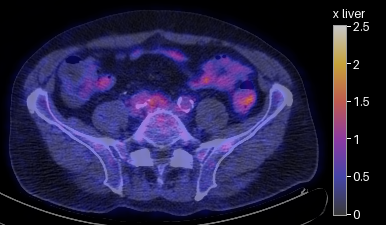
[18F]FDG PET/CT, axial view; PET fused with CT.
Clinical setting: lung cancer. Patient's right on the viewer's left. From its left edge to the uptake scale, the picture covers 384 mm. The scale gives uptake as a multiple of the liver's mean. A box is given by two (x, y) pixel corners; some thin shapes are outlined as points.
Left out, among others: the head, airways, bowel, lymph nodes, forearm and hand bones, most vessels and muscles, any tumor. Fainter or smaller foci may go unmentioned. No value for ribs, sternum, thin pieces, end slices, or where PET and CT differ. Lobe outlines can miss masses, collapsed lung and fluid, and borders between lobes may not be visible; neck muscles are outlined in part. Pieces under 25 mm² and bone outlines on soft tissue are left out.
The slice passes through the pelvis.
Left common iliac artery: (177, 96)-(193, 111). Right common iliac artery: (132, 93)-(151, 107). Left common iliac vein at (157, 100)-(184, 117). The right common iliac vein is at (128, 107)-(139, 116). Left deep back muscles, (166, 172)-(193, 200), mean uptake 0.4 times the liver's. Right deep back muscles, (125, 167)-(155, 198), mean uptake 0.3 times the liver's. Left gluteus maximus (218, 176)-(252, 194): mean uptake 0.3 times the liver's. Right gluteus maximus: (74, 178)-(102, 192). Left gluteus medius, outline (283, 110) (287, 112) (286, 124) (274, 150) (254, 168) (233, 177) (222, 177) (220, 170) (223, 164), mean uptake 0.3 times the liver's. The right gluteus medius is at (35, 118)-(101, 177), mean uptake 0.3 times the liver's. Left iliopsoas (194, 100)-(267, 137): mean uptake 0.3 times the liver's. Right iliopsoas, (56, 102)-(127, 135), mean uptake 0.4 times the liver's. The left ilium is at outline (274, 84) (288, 90) (291, 104) (285, 105) (220, 161) (214, 174) (215, 186) (197, 200) (195, 197) (201, 165) (213, 150) (215, 141) (244, 133) (260, 121) (268, 110) (270, 90), mean uptake 0.5 times the liver's. The right ilium is at outline (39, 88) (46, 92) (49, 109) (60, 122) (85, 135) (106, 139) (108, 148) (120, 167) (121, 194) (104, 183) (104, 168) (90, 149) (34, 111) (30, 111) (27, 98), mean uptake 0.5 times the liver's. Sacrum at (195, 141)-(214, 158) and (108, 140)-(123, 157). Vertebra (132, 110)-(193, 147) and (137, 153)-(151, 165) and (171, 156)-(185, 166): mean uptake 0.7 times the liver's.